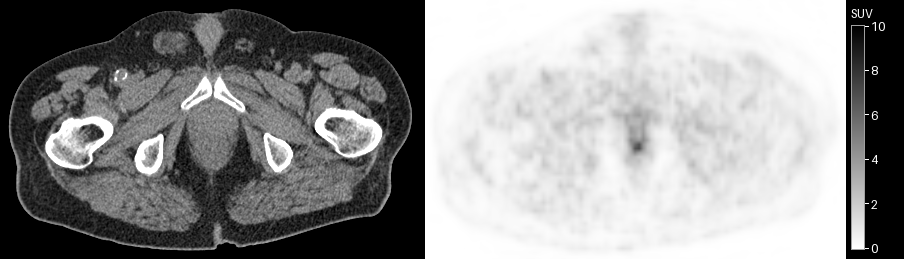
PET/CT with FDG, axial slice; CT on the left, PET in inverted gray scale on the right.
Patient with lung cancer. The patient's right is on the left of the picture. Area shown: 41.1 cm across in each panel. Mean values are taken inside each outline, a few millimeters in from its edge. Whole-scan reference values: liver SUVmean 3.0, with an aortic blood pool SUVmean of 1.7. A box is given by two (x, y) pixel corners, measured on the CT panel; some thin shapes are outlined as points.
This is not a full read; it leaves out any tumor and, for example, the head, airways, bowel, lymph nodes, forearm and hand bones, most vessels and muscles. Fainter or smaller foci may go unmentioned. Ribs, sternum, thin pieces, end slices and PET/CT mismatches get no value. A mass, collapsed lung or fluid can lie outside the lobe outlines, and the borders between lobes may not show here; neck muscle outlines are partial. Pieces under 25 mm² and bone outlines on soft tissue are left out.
The slice passes through the pelvis.
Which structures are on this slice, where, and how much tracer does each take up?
Outlined structures:
Right femoral artery: (116, 71)-(124, 79)
Left gluteus maximus: (231, 164)-(361, 224); SUVmean 0.8
Right gluteus maximus: (65, 174)-(195, 228); SUVmean 0.8
Left iliopsoas: (313, 86)-(332, 108); SUVmean 1.4
Right iliopsoas: (85, 88)-(109, 114); SUVmean 1.4
Left ischium: (264, 132)-(292, 171); SUVmean 1.2
Left pubic bone: outline (219, 75) (223, 78) (227, 90) (243, 103) (246, 113) (237, 113) (226, 102) (214, 96) (214, 83); SUVmean 1.8
Right ischium: (134, 134)-(163, 174); SUVmean 1.2
Right pubic bone: (181, 77)-(210, 111); SUVmean 1.8
Left femur: (315, 108)-(381, 157); SUVmean 0.8
Right femur: (46, 116)-(113, 168); SUVmean 0.6
There is increased uptake outside the named organs at (206, 139)-(218, 152) (peak SUV 7.0 in this picture).